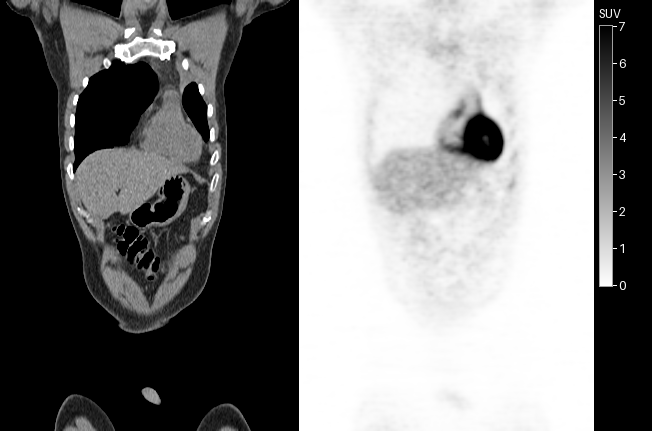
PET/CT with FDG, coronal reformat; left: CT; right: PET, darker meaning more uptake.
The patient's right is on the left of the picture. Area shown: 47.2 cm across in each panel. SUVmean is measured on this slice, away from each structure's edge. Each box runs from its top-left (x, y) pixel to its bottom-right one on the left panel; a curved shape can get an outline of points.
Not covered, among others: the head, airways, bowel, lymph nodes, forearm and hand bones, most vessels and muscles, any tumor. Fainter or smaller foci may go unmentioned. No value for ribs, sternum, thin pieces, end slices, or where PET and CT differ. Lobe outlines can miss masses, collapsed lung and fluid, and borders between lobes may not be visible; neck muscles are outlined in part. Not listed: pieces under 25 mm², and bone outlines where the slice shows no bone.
The plane lies in the front part of the trunk.
Outlined structures:
- Liver: (74, 150) to (186, 218); SUVmean 2.0
- Right lower lobe: outline (93, 141) (106, 142) (113, 145) (112, 147) (94, 149) (84, 156) (73, 170) (74, 161) (76, 160) (74, 150) (84, 142)
- Right middle lobe: (74, 103) to (144, 149); SUVmean 0.3, well below the liver
- Left upper lobe: (182, 82) to (208, 140); SUVmean 0.8, below the liver
- Right upper lobe: (77, 62) to (156, 108); SUVmean 0.3, well below the liver
- Stomach: (129, 174) to (189, 228); SUVmean 0.9, below the liver
- Myocardium: (171, 124) to (201, 160); above SUV 7, the top of the scale
- Left ventricle: (180, 131) to (198, 158); above SUV 7, the top of the scale
- Right ventricle: (141, 96) to (184, 160); SUVmean 4.0, well above the liver
- Pulmonary artery: (165, 90) to (174, 96)
- Left clavicle: (154, 30) to (160, 35)
- Right clavicle: (124, 28) to (133, 36)
- Sternum: (127, 37) to (161, 61)
- Right ribs: (115, 45) to (122, 57) and (104, 58) to (109, 68) and (83, 77) to (87, 87) and (74, 96) to (78, 104) and (70, 114) to (73, 126) and (69, 137) to (73, 149) and (67, 165) to (72, 177)
- Left ribs: (168, 41) to (174, 55) and (182, 60) to (187, 68) and (199, 84) to (202, 95) and (208, 105) to (212, 115) and (210, 129) to (212, 141) and (211, 152) to (217, 164) and (211, 174) to (217, 188)